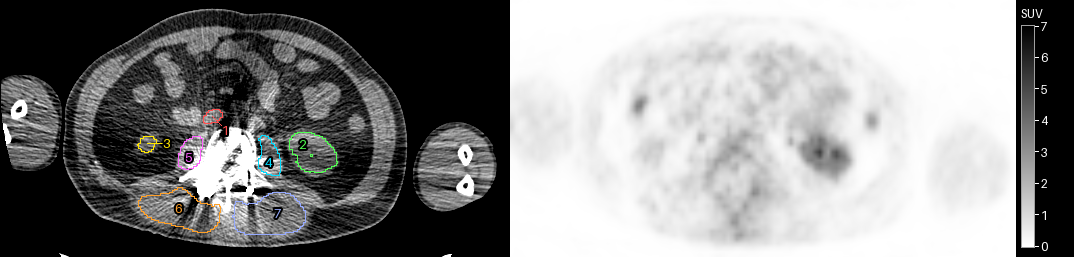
FDG PET/CT, axial view; CT on the left, PET in inverted gray scale on the right.
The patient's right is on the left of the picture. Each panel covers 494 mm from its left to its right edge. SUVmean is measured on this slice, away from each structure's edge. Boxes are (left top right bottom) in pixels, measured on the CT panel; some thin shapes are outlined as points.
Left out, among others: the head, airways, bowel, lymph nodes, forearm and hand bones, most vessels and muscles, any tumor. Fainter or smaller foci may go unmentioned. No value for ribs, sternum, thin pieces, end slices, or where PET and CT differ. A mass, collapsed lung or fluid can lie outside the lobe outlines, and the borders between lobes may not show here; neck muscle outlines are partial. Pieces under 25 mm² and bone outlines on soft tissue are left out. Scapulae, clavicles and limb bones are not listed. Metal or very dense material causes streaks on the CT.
The slice passes through the abdomen.
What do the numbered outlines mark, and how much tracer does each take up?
1: inferior vena cava
2: left kidney, SUVmean about 3.3
3: right kidney
4: left psoas, SUVmean about 0.5
5: right psoas, SUVmean about 0.8
6: right deep back muscles, SUVmean about 0.7
7: left deep back muscles, SUVmean about 0.9
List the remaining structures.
Aorta: (232 104 239 112)
Vertebra: outline 230,128 251,135 255,148 251,167 269,185 262,185 260,180 249,176 246,180 240,177 233,180 229,188 229,208 224,210 226,186 213,171 217,168 232,178 242,170 242,166 234,160 224,160 217,165 212,160 206,162 204,151 216,131 225,132 and (179 164 206 182); SUVmean about 2.1
On PET there is increased uptake at (304 146 312 157) and (322 150 329 159), in or next to the left kidney (brightest of these: peak SUV 5.3 in this picture).